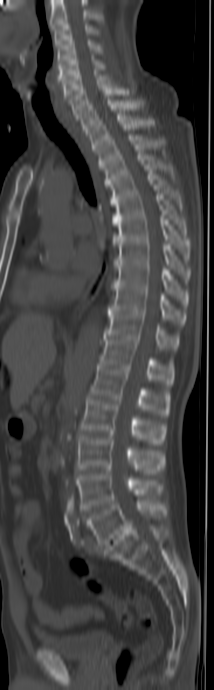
CT, side view through the middle of the spine, bone window.
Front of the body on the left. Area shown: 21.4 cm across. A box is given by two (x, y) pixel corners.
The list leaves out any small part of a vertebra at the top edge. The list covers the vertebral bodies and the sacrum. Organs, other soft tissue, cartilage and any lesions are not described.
C2: (49, 0)-(67, 29) (only partly shown). C3 at (54, 25)-(70, 41). C4: (58, 43)-(75, 59). C5: (60, 60)-(79, 79). C6 at (63, 75)-(81, 94). The C7 vertebra is at (70, 93)-(87, 110). T1: (80, 110)-(97, 126). T2 at (89, 125)-(108, 144). T3 at (98, 143)-(116, 160). T4 at (104, 160)-(125, 179). T5: (112, 175)-(135, 199). T6 at (116, 200)-(143, 219). T7 at (118, 215)-(148, 239). T8 at (119, 245)-(149, 264). T9 at (118, 265)-(148, 289). T10: (115, 290)-(146, 314). T11 at (110, 315)-(143, 339). T12 at (101, 340)-(135, 369). The L1 vertebra is at (91, 370)-(126, 399). L2: (82, 400)-(117, 429). L3: (77, 440)-(112, 469). L4: (77, 475)-(112, 509). L5: (89, 508)-(124, 544). Sacrum and coccyx at (105, 525)-(187, 679).